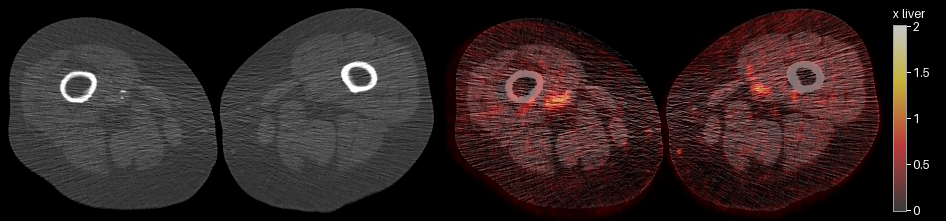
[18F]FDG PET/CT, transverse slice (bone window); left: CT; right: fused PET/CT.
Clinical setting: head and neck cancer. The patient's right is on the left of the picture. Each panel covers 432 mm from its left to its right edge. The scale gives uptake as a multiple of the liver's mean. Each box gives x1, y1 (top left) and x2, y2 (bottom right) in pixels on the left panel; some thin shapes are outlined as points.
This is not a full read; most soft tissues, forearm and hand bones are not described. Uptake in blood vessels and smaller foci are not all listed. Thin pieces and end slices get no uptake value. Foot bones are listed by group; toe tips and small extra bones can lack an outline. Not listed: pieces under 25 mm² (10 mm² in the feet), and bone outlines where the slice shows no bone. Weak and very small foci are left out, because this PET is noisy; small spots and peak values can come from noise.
The slice passes through the thighs.
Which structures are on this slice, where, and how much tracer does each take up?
Left femur x1=340 y1=60 x2=377 y2=93: mean uptake 0.1 times the liver's. Right femur, x1=59 y1=70 x2=97 y2=103, mean uptake 0.2 times the liver's.